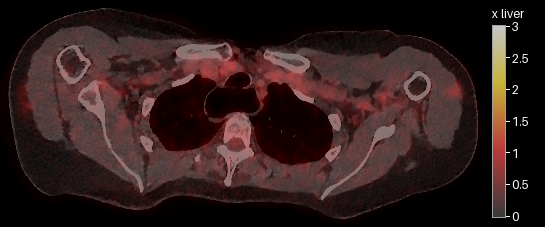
FDG PET/CT, axial view; fused image.
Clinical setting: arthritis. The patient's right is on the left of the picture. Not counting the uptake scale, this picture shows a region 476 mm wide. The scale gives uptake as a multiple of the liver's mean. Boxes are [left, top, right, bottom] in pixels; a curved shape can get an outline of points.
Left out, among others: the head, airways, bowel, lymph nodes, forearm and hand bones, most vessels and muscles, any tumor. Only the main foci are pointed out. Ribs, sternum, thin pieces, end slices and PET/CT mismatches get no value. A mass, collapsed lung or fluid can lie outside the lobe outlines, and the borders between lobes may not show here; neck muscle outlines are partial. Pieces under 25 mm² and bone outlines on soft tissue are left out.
Chest.
Upper lobe of the left lung [250, 83, 335, 165]: about 0.2 x liver. Upper lobe of the right lung, [147, 75, 220, 151], about 0.2 x liver. Left paraspinal muscles [236, 159, 268, 183]: about 0.3 x liver. The right paraspinal muscles are at [198, 154, 226, 178], about 0.3 x liver. Left clavicle [264, 49, 307, 71]: about 0.2 x liver. Right clavicle, [178, 43, 230, 60], about 0.2 x liver. Left humerus, [405, 72, 430, 98], about 0.2 x liver. Right humerus, [56, 46, 87, 82], about 0.2 x liver. The left scapula is at outline 390,127 393,130 392,135 373,147 361,169 322,198 330,187 347,178 362,163 373,145 377,130. Right scapula, outline 90,83 95,84 103,104 104,131 112,151 140,179 141,191 108,148 101,123 87,111 79,98 81,90, about 0.3 x liver. The vertebra is at [222, 116, 250, 143] and outline 218,147 226,150 230,155 252,153 250,157 236,164 227,186 225,186 227,164 219,154, about 0.5 x liver. The right ribs are at [172, 74, 192, 85] and [143, 99, 154, 115] and [140, 136, 154, 150] and [185, 154, 199, 160]. The left ribs are at [294, 91, 312, 102] and [329, 114, 340, 130] and [326, 147, 339, 161].